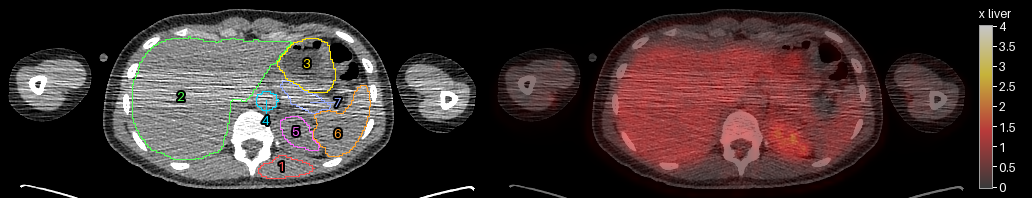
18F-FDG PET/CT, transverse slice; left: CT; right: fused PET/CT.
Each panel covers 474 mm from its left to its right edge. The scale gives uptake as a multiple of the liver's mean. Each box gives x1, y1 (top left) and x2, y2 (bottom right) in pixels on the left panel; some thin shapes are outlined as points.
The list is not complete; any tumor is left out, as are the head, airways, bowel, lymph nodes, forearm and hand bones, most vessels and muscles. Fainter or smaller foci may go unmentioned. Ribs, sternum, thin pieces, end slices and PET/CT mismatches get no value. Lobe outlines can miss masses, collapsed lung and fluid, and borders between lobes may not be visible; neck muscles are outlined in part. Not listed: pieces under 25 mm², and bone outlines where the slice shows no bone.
Abdomen.
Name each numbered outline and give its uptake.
1: left paraspinal muscles, about 0.3 x liver
2: liver, here 1.0 times the whole liver's mean
3: stomach with its contents, about 0.7 x liver
4: aorta, about 0.8 x liver
5: left kidney, about 1.4 x liver
6: spleen, about 0.7 x liver
7: pancreas, about 0.8 x liver
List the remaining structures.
Right paraspinal muscles: x1=200 y1=155 x2=248 y2=176; about 0.3 x liver
Left humerus: x1=440 y1=90 x2=457 y2=109; about 0.2 x liver
Right humerus: x1=29 y1=75 x2=46 y2=94; about 0.2 x liver
Vertebrae (parts of two levels): x1=232 y1=111 x2=272 y2=156 and x1=236 y1=155 x2=268 y2=173; about 0.9 x liver
Right ribs: x1=176 y1=29 x2=186 y2=34 and x1=144 y1=38 x2=158 y2=48 and x1=127 y1=65 x2=137 y2=77 and x1=124 y1=95 x2=128 y2=113 and x1=133 y1=132 x2=146 y2=150 and x1=172 y1=163 x2=188 y2=168
Left ribs: x1=337 y1=32 x2=352 y2=41 and x1=363 y1=58 x2=371 y2=71 and x1=370 y1=85 x2=376 y2=101 and x1=363 y1=120 x2=372 y2=137 and x1=323 y1=159 x2=340 y2=167